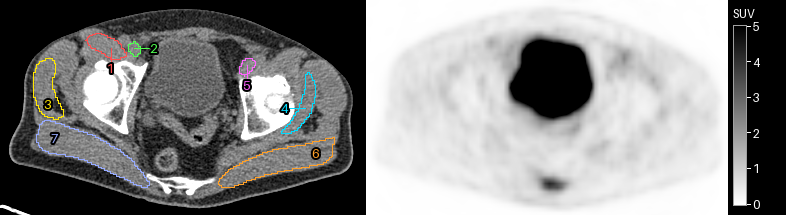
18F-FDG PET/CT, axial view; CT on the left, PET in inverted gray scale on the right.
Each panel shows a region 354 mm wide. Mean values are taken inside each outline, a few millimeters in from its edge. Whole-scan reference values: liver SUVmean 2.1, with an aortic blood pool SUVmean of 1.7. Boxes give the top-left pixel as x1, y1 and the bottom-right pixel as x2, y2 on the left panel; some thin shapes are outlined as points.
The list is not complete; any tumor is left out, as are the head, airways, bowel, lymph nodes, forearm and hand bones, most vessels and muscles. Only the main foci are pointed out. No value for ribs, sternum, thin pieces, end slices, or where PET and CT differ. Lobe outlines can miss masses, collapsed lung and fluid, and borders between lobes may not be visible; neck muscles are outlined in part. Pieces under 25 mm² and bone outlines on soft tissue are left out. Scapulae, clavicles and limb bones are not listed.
The slice passes through the pelvis.
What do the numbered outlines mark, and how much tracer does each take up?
1: right iliopsoas, SUVmean 0.7
2: right iliac or femoral vein
3: right gluteus medius, SUVmean 0.7
4: left gluteus minimus, SUVmean 0.7
5: left iliac or femoral vein
6: left gluteus maximus, SUVmean 0.6
7: right gluteus maximus, SUVmean 0.5
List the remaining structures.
Left iliac or femoral artery: x1=255 y1=54 x2=266 y2=63
Right iliac or femoral artery: x1=119 y1=35 x2=129 y2=45
Left gluteus medius: x1=295 y1=72 x2=341 y2=142; SUVmean 0.6
Right gluteus minimus: outline 64,75 89,116 71,110 62,99 59,81; SUVmean 0.8
Left iliopsoas: x1=253 y1=51 x2=298 y2=74; SUVmean 1.0
Left hip bone: x1=240 y1=76 x2=293 y2=139; SUVmean 0.5
Right hip bone: x1=87 y1=60 x2=145 y2=133; SUVmean 0.6
Sacrum: x1=148 y1=176 x2=213 y2=195; SUVmean 2.6
There is also increased uptake at x1=144 y1=39 x2=226 y2=118 (peak above SUV 5, the top of the scale).